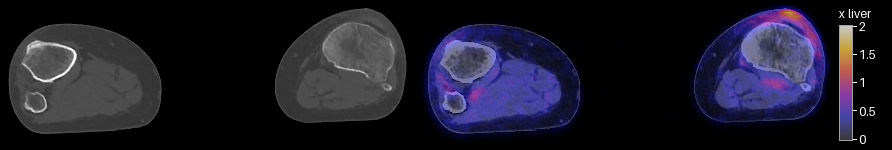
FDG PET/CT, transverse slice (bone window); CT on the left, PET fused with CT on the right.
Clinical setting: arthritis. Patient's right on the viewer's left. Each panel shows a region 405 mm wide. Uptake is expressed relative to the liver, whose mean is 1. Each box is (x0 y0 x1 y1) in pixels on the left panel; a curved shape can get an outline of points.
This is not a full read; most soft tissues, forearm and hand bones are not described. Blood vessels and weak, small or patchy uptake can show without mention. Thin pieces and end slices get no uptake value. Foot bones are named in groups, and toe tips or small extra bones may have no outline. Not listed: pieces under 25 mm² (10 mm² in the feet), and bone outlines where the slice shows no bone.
Level of the knees.
On this slice:
Left fibula: (380 80 393 90)
Right fibula: (25 93 46 112); about 0.2 x liver
Left tibia: (323 22 394 82); about 0.1 x liver
Right tibia: (22 39 77 81); about 0.1 x liver
Focal uptake in the left knee region, next to the left tibia, at (348 10 397 41): up to 1.6 x liver. Blood vessels and other physiologic uptake can look like this, as can disease.